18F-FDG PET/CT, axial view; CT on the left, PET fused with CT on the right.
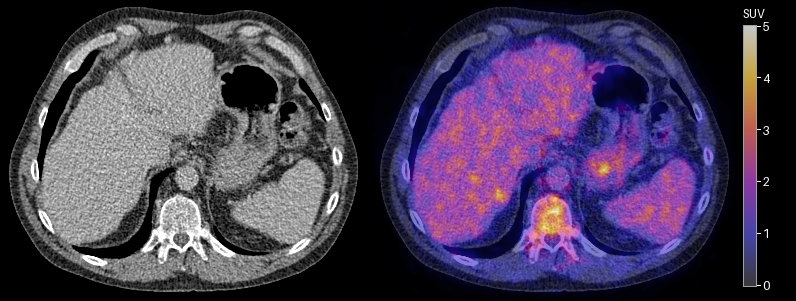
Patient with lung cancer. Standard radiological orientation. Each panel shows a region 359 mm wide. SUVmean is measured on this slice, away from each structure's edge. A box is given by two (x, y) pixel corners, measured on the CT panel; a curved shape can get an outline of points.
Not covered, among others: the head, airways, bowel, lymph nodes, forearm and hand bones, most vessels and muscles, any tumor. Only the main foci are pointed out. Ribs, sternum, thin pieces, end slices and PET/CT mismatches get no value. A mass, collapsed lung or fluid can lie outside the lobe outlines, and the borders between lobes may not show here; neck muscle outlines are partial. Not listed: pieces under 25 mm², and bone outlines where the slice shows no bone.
Lower chest and upper abdomen.
Liver, (42, 45)-(220, 243), mean SUV 2.1. The lower lobe of the left lung is at (216, 231)-(246, 254) and (301, 81)-(320, 109). The lower lobe of the right lung is at outline (164, 171) (167, 171) (167, 172) (164, 174) (164, 177) (161, 179) (160, 184) (156, 187) (155, 197) (153, 198) (152, 206) (150, 207) (149, 234) (147, 235) (146, 240) (140, 246) (137, 247) (135, 250) (133, 250) (130, 254) (125, 255) (124, 257) (99, 257) (98, 255) (85, 254) (84, 252) (82, 252) (80, 250) (82, 248) (84, 248) (85, 250) (103, 250) (104, 248) (120, 247) (121, 245) (126, 244) (133, 236) (135, 236) (139, 232) (139, 230) (141, 229) (142, 225) (144, 224) (145, 218) (147, 217) (148, 210) (150, 209) (151, 182) (156, 177) (157, 174) (163, 173) and outline (67, 82) (72, 82) (73, 86) (44, 148) (40, 170) (39, 151) (48, 110). The middle lobe of the right lung is at (65, 51)-(95, 83). Spleen, (231, 159)-(323, 243), mean SUV 2.0. Stomach with its contents, (211, 62)-(281, 190), mean SUV 1.3; in or next to it: SUV up to 4.5 here. The aorta is at (174, 165)-(198, 190), mean SUV 1.6. The IVC is at (142, 150)-(160, 166), mean SUV 2.2. The left paraspinal muscles are at (188, 255)-(256, 280), mean SUV 0.9. The right paraspinal muscles are at (116, 255)-(178, 277), mean SUV 0.8. Vertebra (157, 194)-(206, 261): mean SUV 3.3. Right ribs at (65, 62)-(74, 72) and (39, 108)-(47, 127) and (31, 161)-(38, 181) and (39, 211)-(53, 232) and (141, 230)-(159, 251) and (84, 256)-(106, 264). Left ribs: (322, 104)-(330, 120) and (333, 148)-(341, 164) and (327, 193)-(337, 213) and (202, 229)-(235, 256) and (288, 239)-(309, 254).